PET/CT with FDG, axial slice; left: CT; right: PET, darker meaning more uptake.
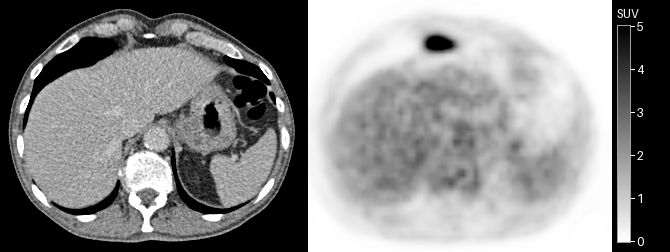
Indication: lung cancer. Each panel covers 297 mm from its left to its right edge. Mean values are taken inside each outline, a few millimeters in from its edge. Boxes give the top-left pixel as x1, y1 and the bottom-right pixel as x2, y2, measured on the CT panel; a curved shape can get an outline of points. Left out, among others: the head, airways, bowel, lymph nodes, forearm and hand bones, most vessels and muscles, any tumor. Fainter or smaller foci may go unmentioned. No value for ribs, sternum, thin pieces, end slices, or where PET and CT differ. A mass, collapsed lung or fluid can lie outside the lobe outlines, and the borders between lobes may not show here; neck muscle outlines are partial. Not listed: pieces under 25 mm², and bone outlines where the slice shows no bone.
Level of the lung bases and upper abdomen.
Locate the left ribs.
At x1=260 y1=65 x2=271 y2=77 and x1=277 y1=97 x2=282 y2=110 and x1=282 y1=128 x2=288 y2=147 and x1=257 y1=178 x2=273 y2=201 and x1=205 y1=214 x2=222 y2=221.
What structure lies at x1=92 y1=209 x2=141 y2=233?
Right deep back muscles, SUVmean about 0.7.
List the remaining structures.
Spleen: x1=209 y1=128 x2=276 y2=205; SUVmean about 1.8
Left lower lobe: outline 177,182 194,202 222,211 208,213 207,211 189,207 180,196 and outline 225,57 241,60 252,69 258,68 264,74 265,79 255,74 246,73 228,64 225,61
Left upper lobe: x1=248 y1=63 x2=256 y2=68
Left deep back muscles: x1=154 y1=209 x2=205 y2=231; SUVmean about 0.6
Right ribs: x1=57 y1=37 x2=74 y2=51 and x1=31 y1=63 x2=42 y2=77 and x1=20 y1=95 x2=28 y2=111 and x1=17 y1=135 x2=22 y2=154 and x1=32 y1=185 x2=48 y2=205 and x1=77 y1=215 x2=93 y2=221
Vertebrae (parts of two levels): x1=125 y1=152 x2=171 y2=202 and x1=131 y1=202 x2=164 y2=231; SUVmean about 2.1
Liver: x1=25 y1=46 x2=214 y2=207; SUVmean about 1.9
Right middle lobe: outline 86,38 107,40 113,45 107,54 90,64 68,68 41,87 34,88 35,78 52,58; SUVmean about 0.2
Right lower lobe: x1=68 y1=185 x2=118 y2=214 and x1=25 y1=86 x2=41 y2=121
Stomach: x1=175 y1=80 x2=235 y2=153; SUVmean about 1.3
Inferior vena cava: x1=120 y1=120 x2=138 y2=137
Aorta: x1=143 y1=126 x2=168 y2=150; SUVmean about 2.8
There is also increased uptake at x1=117 y1=36 x2=144 y2=50 (peak over SUV 5, where the scale ends).